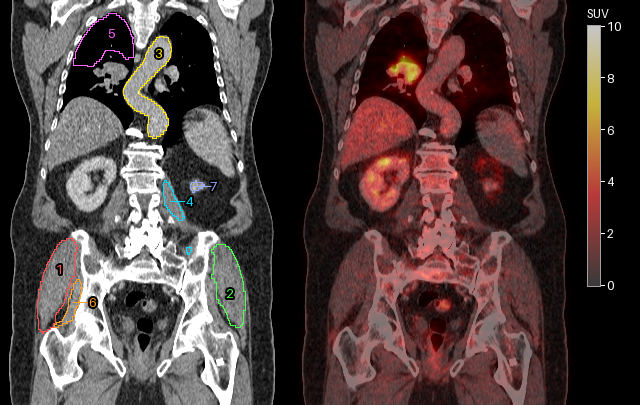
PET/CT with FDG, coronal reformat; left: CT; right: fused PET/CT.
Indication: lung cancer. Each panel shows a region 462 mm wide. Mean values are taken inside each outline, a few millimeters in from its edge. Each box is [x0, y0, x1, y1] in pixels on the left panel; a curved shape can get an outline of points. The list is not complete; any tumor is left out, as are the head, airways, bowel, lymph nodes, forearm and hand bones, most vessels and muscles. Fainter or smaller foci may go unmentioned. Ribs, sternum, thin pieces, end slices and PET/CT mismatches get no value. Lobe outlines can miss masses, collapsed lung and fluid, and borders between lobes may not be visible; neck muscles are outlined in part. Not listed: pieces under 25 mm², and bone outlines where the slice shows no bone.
The plane lies in the back part of the trunk.
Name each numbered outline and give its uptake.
1: right gluteus medius, mean SUV 1.0
2: left gluteus medius, mean SUV 1.0
3: aorta, mean SUV 2.1
4: left psoas and iliacus, mean SUV 1.1
5: upper lobe of the right lung, mean SUV 0.6
6: right gluteus minimus, mean SUV 1.0
7: left kidney
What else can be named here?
Right kidney: [66, 156, 116, 211]; mean SUV 3.6
Liver: [48, 97, 121, 170]; mean SUV 2.8
Lower lobe of the left lung: [157, 79, 221, 149] and [148, 88, 151, 91]; mean SUV 0.9
Lower lobe of the right lung: outline 73,66 93,67 91,72 96,81 88,88 89,92 97,86 100,90 105,90 104,94 109,94 119,99 129,107 132,117 126,128 124,128 120,118 114,111 93,96 73,96 62,108 66,82 and [126, 58, 132, 68]; mean SUV 0.8
Upper lobe of the left lung: [160, 13, 215, 83]; mean SUV 0.6
Spleen: [183, 109, 234, 177]
Pulmonary artery: [167, 67, 178, 78]
Left gluteus minimus: outline 208,279 213,279 215,305 226,324 224,329 211,316 205,295 205,283; mean SUV 1.0
Right psoas muscle: [104, 182, 124, 218]; mean SUV 1.0
Right iliacus muscle: [92, 246, 96, 254]
Left iliac bone and acetabulum: outline 202,231 213,231 217,234 217,241 208,253 207,269 204,276 204,295 207,310 212,320 209,323 197,323 191,327 187,332 187,338 193,345 192,350 181,351 179,355 174,357 172,353 173,343 185,310 185,300 180,293 180,285 183,282 185,270 188,270 191,274 198,274 202,269 203,257 199,254 196,255 199,232; mean SUV 1.3
Left ischiopubic ramus and ischium: [156, 358, 170, 376]; mean SUV 1.0
Right iliac bone, acetabulum and ischium: outline 75,229 76,231 77,229 82,229 88,236 86,241 88,242 89,252 86,255 86,267 89,273 95,274 96,272 97,274 101,269 100,261 102,261 102,278 105,283 103,287 105,293 102,296 100,305 107,324 112,353 115,358 121,360 124,367 122,376 103,353 99,350 94,350 91,341 96,334 91,324 88,321 77,321 75,318 84,284 79,260 80,246 71,235 71,232; mean SUV 1.3
Sacrum: [103, 255, 184, 290]; mean SUV 2.3
Left femur: [185, 319, 237, 404]; mean SUV 0.9
Right femur: [40, 319, 98, 389]; mean SUV 0.9
Left humerus: [222, 0, 242, 5]
Left scapula: [216, 0, 237, 20] and [200, 0, 207, 1]; mean SUV 1.4
Right scapula: [51, 0, 92, 25]; mean SUV 1.2
Vertebrae (parts of 12 levels): [127, 0, 157, 14] and [134, 17, 154, 31] and [136, 30, 151, 46] and [137, 45, 141, 48] and [126, 129, 140, 134] and [136, 135, 141, 138] and outline 137,142 144,142 148,146 161,146 162,153 160,153 156,147 153,147 152,149 147,149 146,147 130,147 130,144 136,144 and [122, 152, 163, 173] and [123, 172, 162, 192] and [129, 195, 137, 207] and [150, 195, 159, 207] and [127, 210, 133, 222] and outline 155,210 157,210 162,222 156,221 154,235 148,237 148,231 144,230 139,239 134,239 134,229 140,228 143,219 147,219 147,224 150,227 153,226 and [136, 212, 139, 220] and [148, 212, 154, 222] and [115, 216, 119, 220] and [167, 216, 172, 222] and [129, 227, 161, 250] and [115, 240, 138, 258] and [150, 242, 174, 256] and [133, 259, 145, 263]; mean SUV 2.6
Right ribs: [108, 0, 124, 8] and [129, 13, 133, 21] and [86, 17, 95, 25] and [75, 36, 80, 44] and [67, 52, 72, 65] and [61, 71, 66, 80] and [59, 84, 64, 95] and [56, 99, 61, 110] and [51, 118, 55, 130] and [45, 141, 49, 149] and [40, 169, 44, 179]
Left ribs: [167, 0, 185, 8] and [155, 15, 158, 21] and [197, 15, 206, 25] and [210, 34, 215, 42] and [213, 47, 218, 57] and [214, 62, 219, 72] and [216, 77, 222, 85] and [220, 92, 226, 102] and [223, 111, 229, 121] and [232, 131, 235, 141] and [238, 161, 242, 171]
On PET there is increased uptake at [74, 171, 82, 183], [78, 189, 86, 198] and [83, 157, 98, 168], in or next to the right kidney (highest among them: SUV up to 7.0 here).
Focal uptake in the right lung field, in or next to the upper lobe of the right lung, at [96, 54, 127, 83]: SUV up to 7.9 here.
There is also increased uptake at [147, 302, 154, 306] (SUV up to 4.8 here), outside the named organs.